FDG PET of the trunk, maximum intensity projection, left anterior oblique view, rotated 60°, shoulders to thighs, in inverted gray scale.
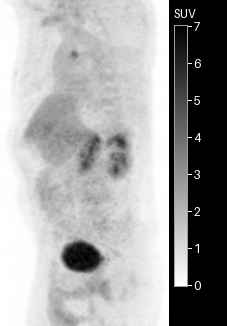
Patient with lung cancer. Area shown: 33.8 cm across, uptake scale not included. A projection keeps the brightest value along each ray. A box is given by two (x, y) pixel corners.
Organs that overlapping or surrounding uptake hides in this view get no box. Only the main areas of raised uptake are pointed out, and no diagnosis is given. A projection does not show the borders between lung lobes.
Left kidney, (101, 131)-(133, 185), peak SUV 5.9 in this picture. The right kidney is at (72, 134)-(103, 182), peak SUV 5.3 in this picture. The urinary bladder is at (59, 239)-(104, 273), peak above SUV 7, the top of the scale.
Focal uptake in the right lung field, in or next to the right upper lobe, at (70, 50)-(79, 59): peak SUV 4.0 in this picture.